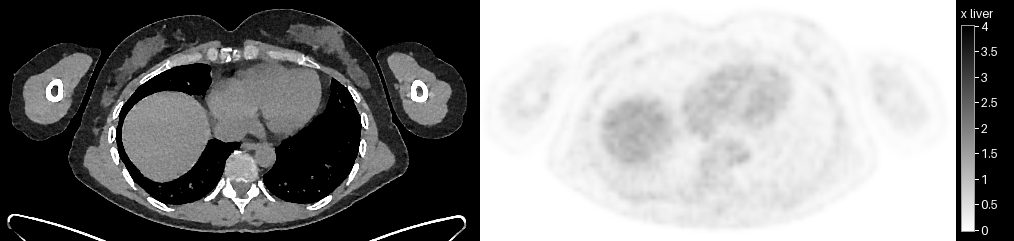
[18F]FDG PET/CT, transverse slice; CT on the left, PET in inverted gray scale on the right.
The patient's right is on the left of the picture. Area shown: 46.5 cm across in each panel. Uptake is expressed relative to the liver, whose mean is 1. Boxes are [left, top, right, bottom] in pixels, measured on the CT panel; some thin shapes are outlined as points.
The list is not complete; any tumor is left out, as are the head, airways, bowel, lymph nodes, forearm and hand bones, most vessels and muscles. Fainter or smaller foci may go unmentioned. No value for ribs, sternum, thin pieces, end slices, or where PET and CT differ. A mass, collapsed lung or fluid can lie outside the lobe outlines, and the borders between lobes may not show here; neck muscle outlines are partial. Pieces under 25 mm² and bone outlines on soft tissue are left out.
Level of the lung bases and upper abdomen.
Liver at [122, 92, 210, 181]. The left lower lobe is at [263, 119, 361, 203]. Right lower lobe: outline 122,115 120,142 124,154 136,171 154,184 167,184 186,176 213,139 222,143 239,143 239,146 225,158 221,175 209,192 186,203 164,203 133,180 119,155 116,129. The right middle lobe is at outline 187,64 207,64 210,67 206,91 156,89 140,97 121,115 122,107 140,84 165,70. Left upper lobe at [313, 80, 360, 123]. Myocardium at outline 296,70 312,70 317,74 321,84 320,103 303,126 292,132 273,132 262,120 262,107 276,85. The right atrium is at [210, 90, 251, 127], mean uptake 0.8 times the liver's. The left ventricle is at [275, 74, 317, 123], mean uptake 0.8 times the liver's. Right ventricle [227, 65, 295, 113]: mean uptake 0.8 times the liver's. The aorta is at [254, 146, 275, 166], mean uptake 0.8 times the liver's. Inferior vena cava [214, 124, 244, 142]: mean uptake 0.7 times the liver's. Left deep back muscles [245, 199, 298, 221]: mean uptake 0.3 times the liver's. The right deep back muscles are at [195, 201, 237, 221], mean uptake 0.3 times the liver's. The left humerus is at [411, 80, 428, 102], mean uptake 0.3 times the liver's. Right humerus [45, 78, 63, 102]: mean uptake 0.2 times the liver's. Sternum at [223, 53, 239, 60]. Vertebrae (parts of two levels) at [224, 179, 235, 195] and [247, 184, 257, 193] and [224, 193, 257, 212]. The right ribs are at [141, 62, 169, 83] and [113, 102, 123, 118] and [108, 127, 115, 141] and [110, 147, 118, 163] and [122, 168, 135, 189] and [204, 180, 224, 200] and [147, 198, 172, 210]. Left ribs: [299, 56, 318, 67] and [349, 87, 358, 101] and [361, 113, 368, 127] and [359, 139, 365, 155] and [347, 164, 358, 184] and [257, 182, 274, 201] and [309, 196, 331, 209].